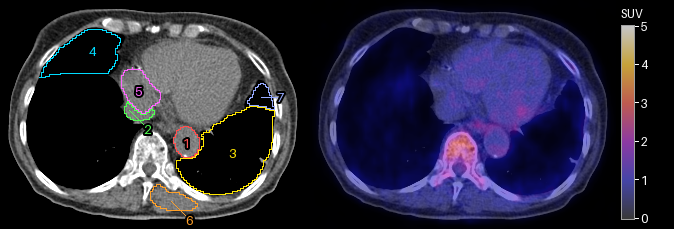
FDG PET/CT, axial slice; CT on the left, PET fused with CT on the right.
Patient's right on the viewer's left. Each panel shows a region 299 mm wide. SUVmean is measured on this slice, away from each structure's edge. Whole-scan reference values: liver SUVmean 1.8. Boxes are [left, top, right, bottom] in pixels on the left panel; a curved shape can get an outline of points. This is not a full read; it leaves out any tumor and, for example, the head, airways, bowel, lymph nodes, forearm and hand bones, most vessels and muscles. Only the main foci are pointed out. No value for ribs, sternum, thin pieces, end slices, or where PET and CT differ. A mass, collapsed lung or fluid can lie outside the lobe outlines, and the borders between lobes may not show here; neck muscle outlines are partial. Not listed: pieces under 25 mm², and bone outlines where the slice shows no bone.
The slice passes through the chest.
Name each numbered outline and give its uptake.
1: aorta, SUVmean about 1.2, below the liver
2: inferior vena cava
3: left lower lobe, SUVmean about 0.5, well below the liver
4: right middle lobe, SUVmean about 0.3, well below the liver
5: right atrium, SUVmean about 0.9, below the liver
6: left deep back muscles, SUVmean about 0.8
7: left upper lobe
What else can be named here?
Right lower lobe: [27, 74, 140, 188]; SUVmean about 0.4, well below the liver
Myocardium: outline 215,49 226,49 235,55 240,66 239,83 217,119 206,123 190,122 176,111 173,89 196,61; SUVmean about 1.1, below the liver
Left ventricle: [184, 55, 234, 111]; SUVmean about 1.1, below the liver
Right ventricle: [141, 41, 214, 93]; SUVmean about 1.1, below the liver
Right deep back muscles: [101, 183, 142, 205]; SUVmean about 0.8
Vertebrae (parts of two levels): [121, 132, 175, 190] and [143, 183, 151, 200]; SUVmean about 2.5
Right ribs: [41, 46, 57, 63] and [24, 86, 34, 103] and [19, 121, 25, 142] and [90, 160, 131, 191] and [35, 169, 60, 193]
Left ribs: [247, 52, 268, 74] and [273, 97, 280, 117] and [273, 132, 279, 156] and outline 168,164 171,165 173,174 181,182 206,195 209,199 198,199 177,186 167,170 and [238, 172, 266, 197]